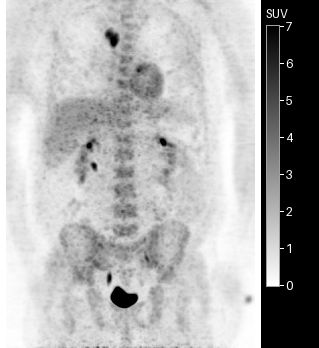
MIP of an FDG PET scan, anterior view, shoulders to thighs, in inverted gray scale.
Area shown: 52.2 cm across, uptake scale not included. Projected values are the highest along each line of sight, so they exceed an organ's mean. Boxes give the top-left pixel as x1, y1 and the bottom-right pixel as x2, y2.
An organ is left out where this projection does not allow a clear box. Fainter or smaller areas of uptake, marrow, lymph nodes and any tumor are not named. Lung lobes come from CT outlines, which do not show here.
From top to bottom:
- Liver: x1=40 y1=96 x2=153 y2=176; projected value about SUV 2.6
- Left kidney: x1=141 y1=122 x2=186 y2=186; peak above SUV 7, the top of the scale
- Right kidney: x1=67 y1=127 x2=106 y2=189; peak above SUV 7, the top of the scale
- Urinary bladder: x1=108 y1=284 x2=139 y2=312; peak above SUV 7, the top of the scale
There is a focus of increased uptake in the chest, right of the midline (peak above SUV 7, the top of the scale), at x1=104 y1=26 x2=119 y2=49. Focal uptake in the chest, left of the midline, at x1=124 y1=55 x2=131 y2=77: peak SUV 4.1 in this picture. A focus of increased uptake lies in the chest, left of the midline, at x1=126 y1=43 x2=130 y2=52; peak SUV 3.6 in this picture. A focus of increased uptake lies in the chest, near the midline, at x1=124 y1=22 x2=132 y2=27; peak SUV 3.1 in this picture.
Further increased uptake at x1=106 y1=272 x2=111 y2=284 and x1=144 y1=254 x2=150 y2=262 (brightest of these: peak above SUV 7, the top of the scale) lies outside the named organs, though on this projection it may overlap them.